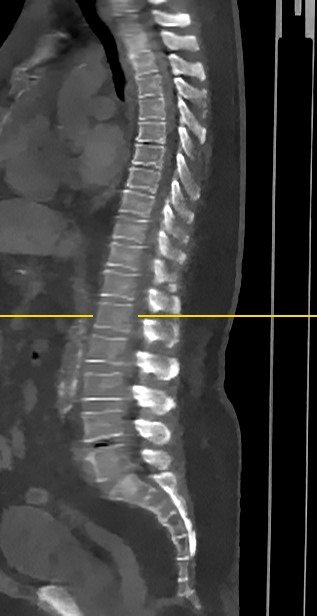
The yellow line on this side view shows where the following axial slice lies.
The slice is at L1.
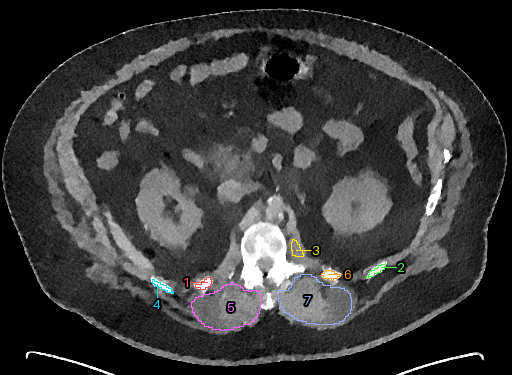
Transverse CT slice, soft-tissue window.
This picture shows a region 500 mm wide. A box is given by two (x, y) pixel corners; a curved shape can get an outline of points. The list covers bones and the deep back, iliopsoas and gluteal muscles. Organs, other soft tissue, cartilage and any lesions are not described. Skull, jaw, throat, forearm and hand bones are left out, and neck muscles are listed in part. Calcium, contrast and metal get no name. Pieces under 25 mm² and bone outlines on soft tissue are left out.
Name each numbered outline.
1: right 12th rib
2: left 11th rib
3: left psoas
4: right 11th rib
5: right deep back muscles
6: left 12th rib
7: left deep back muscles
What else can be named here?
L1 vertebra: (227, 222)-(304, 288)
Left 10th rib: (426, 180)-(440, 216)
Right psoas: (228, 245)-(237, 263)